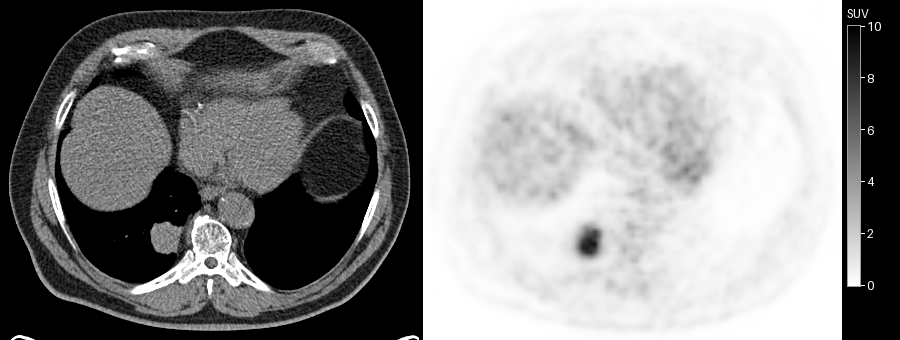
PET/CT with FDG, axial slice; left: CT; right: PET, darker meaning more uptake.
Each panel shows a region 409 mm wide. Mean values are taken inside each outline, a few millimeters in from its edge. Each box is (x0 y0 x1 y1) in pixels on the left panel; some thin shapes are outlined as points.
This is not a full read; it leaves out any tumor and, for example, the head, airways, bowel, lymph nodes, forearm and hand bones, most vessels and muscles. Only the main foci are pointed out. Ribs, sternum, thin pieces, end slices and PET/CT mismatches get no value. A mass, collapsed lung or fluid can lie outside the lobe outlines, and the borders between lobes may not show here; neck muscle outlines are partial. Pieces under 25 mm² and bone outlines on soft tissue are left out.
Lower chest and upper abdomen.
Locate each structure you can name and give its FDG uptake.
Outlined structures:
Liver: (60 85 172 211) and (205 69 269 93); SUVmean 1.9
Left lower lobe: (245 125 376 288); SUVmean 0.4
Right lower lobe: (56 169 199 282); SUVmean 0.5
Left upper lobe: (347 92 362 116)
Myocardium: (231 112 302 188); SUVmean 2.5
Left atrium: (231 165 242 176)
Right atrium: (177 109 227 173); SUVmean 1.5
Left ventricle: (234 142 281 176); SUVmean 3.1
Right ventricle: (206 97 289 144); SUVmean 2.1
Aorta: (217 191 255 227); SUVmean 1.3
Inferior vena cava: (193 166 212 175)
Left deep back muscles: (214 280 267 310); SUVmean 0.9
Right deep back muscles: (150 279 204 307); SUVmean 0.9
Vertebrae (parts of two levels): (179 216 241 285) and (208 280 212 293); SUVmean 1.8
Right ribs: (56 89 76 125) and (48 179 62 225) and outline 188,251 192,252 193,258 175,280 147,292 129,292 170,271 182,261
Left ribs: (360 100 376 135) and (360 189 378 236) and outline 231,253 269,290 262,290 243,281 229,262
A focus of increased uptake lies in the chest, right of the midline, next to the right lower lobe, at (152 225 179 258); peak SUV 9.2 in this picture.